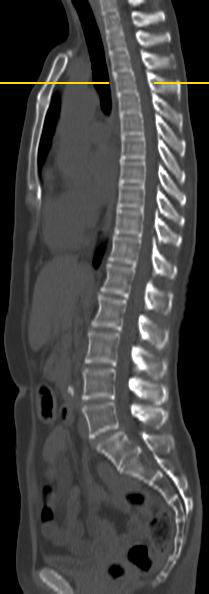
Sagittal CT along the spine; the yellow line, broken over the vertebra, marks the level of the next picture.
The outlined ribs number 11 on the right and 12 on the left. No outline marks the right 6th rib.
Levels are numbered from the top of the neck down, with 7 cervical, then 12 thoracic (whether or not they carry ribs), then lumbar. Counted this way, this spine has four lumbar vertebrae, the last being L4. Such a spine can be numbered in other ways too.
The slice is at T4.
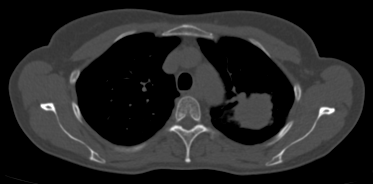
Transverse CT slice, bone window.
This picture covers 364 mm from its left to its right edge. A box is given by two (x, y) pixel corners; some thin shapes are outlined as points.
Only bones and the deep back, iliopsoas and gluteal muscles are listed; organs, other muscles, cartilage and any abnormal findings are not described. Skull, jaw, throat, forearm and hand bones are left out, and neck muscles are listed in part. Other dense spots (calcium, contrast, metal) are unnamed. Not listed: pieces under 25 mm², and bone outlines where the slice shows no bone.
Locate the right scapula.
Outline (46, 102) (54, 105) (64, 129) (95, 151) (104, 162) (91, 159) (88, 149) (63, 131) (54, 113) (41, 108) (40, 105).
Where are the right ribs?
At (114, 32)-(133, 42) and (71, 70)-(79, 83) and (72, 103)-(82, 123).
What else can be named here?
Left paraspinal muscles: (192, 137)-(220, 157)
Sternum: (162, 25)-(212, 38)
Right paraspinal muscles: (154, 135)-(184, 157)
T4: outline (177, 124) (186, 130) (202, 124) (214, 130) (216, 136) (212, 139) (207, 131) (197, 134) (191, 141) (188, 149) (190, 160) (186, 162) (185, 141) (177, 132) (168, 131) (169, 127) and (175, 96)-(200, 122)
Left scapula: outline (322, 106) (331, 107) (334, 111) (331, 114) (322, 115) (305, 137) (289, 146) (280, 162) (267, 165) (266, 163) (273, 156) (311, 128)
Left ribs: (249, 40)-(270, 57) and (294, 84)-(301, 100) and (266, 121)-(291, 145)